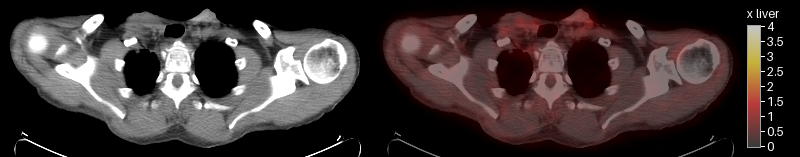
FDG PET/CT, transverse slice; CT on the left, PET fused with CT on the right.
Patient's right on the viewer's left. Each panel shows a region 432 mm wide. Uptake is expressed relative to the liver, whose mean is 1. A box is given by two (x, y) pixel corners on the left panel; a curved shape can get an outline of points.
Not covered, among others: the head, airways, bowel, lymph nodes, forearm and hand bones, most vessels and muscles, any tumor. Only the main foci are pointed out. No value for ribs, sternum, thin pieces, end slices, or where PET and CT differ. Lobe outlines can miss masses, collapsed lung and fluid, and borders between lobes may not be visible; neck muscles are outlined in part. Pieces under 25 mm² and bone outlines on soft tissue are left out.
Lower neck and top of the chest.
The left upper lobe is at (195, 43)-(236, 96), mean uptake 0.2 times the liver's. Right upper lobe, (124, 50)-(158, 94), mean uptake 0.2 times the liver's. Left deep back muscles, (180, 95)-(201, 123), mean uptake 0.4 times the liver's. The right deep back muscles are at (151, 93)-(173, 123), mean uptake 0.4 times the liver's. Left clavicle at (255, 21)-(269, 37). Right clavicle: (83, 15)-(101, 32). Left humerus (303, 40)-(345, 83): mean uptake 0.1 times the liver's. Right humerus: (29, 33)-(48, 55). Left scapula, outline (289, 47) (300, 51) (300, 62) (310, 83) (272, 101) (259, 112) (230, 127) (238, 115) (266, 100) (270, 93) (270, 77) (277, 56) (280, 51), mean uptake 0.2 times the liver's. Right scapula, outline (74, 34) (79, 36) (81, 43) (70, 43) (63, 53) (64, 60) (79, 66) (87, 57) (95, 59) (97, 63) (90, 84) (99, 96) (122, 111) (122, 117) (107, 105) (96, 101) (81, 84) (63, 76) (43, 60) (56, 39) (66, 43) and (26, 26)-(42, 55), mean uptake 0.3 times the liver's. Vertebrae (parts of four levels), (168, 41)-(186, 50) and (166, 51)-(190, 71) and (160, 74)-(195, 107) and (195, 102)-(201, 108), mean uptake 0.3 times the liver's. Right ribs at (124, 38)-(136, 46) and (162, 51)-(165, 57) and (115, 60)-(124, 70) and (156, 72)-(164, 81) and (120, 88)-(131, 97). Left ribs at (225, 38)-(236, 46) and (234, 59)-(244, 69) and (191, 74)-(198, 83) and (232, 86)-(244, 94) and (214, 105)-(227, 108).